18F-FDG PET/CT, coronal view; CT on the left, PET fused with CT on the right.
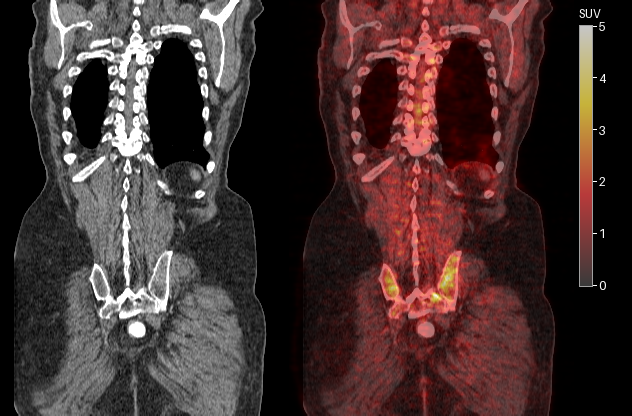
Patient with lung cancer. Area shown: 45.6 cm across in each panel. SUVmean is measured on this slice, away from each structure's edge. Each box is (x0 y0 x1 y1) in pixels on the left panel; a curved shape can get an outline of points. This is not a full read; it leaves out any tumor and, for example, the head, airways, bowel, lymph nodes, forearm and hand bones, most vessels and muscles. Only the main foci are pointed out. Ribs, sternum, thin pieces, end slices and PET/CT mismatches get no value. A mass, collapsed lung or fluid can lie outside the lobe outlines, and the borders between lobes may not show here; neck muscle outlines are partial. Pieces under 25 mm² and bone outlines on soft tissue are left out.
The plane lies in the back part of the trunk.
Structures:
- Lower lobe of the left lung: (148 39 208 168); mean SUV 0.5
- Lower lobe of the right lung: (71 60 107 147); mean SUV 0.5
- Spleen: (190 171 200 181)
- Left paraspinal muscles: (129 163 171 288) and (140 0 161 36); mean SUV 1.2
- Right paraspinal muscles: (75 161 123 291) and (110 0 131 40) and (106 150 113 153); mean SUV 1.2
- Left gluteus maximus: (151 285 239 415); mean SUV 0.7
- Right gluteus maximus: (54 268 113 415); mean SUV 0.7
- Left gluteus medius: (171 253 198 286); mean SUV 0.8
- Left iliac bone: (148 251 171 308); mean SUV 2.8
- Right iliac bone: (89 262 109 299); mean SUV 2.5
- Sacrum: (98 287 158 318) and (126 277 128 284); mean SUV 1.9
- Left scapula: outline 229,0 239,1 232,7 230,14 222,24 223,61 217,85 215,81 219,72 222,53 220,30 214,21 201,18 200,15 205,7 211,15 217,15; mean SUV 1.1
- Right scapula: outline 51,0 55,2 56,12 63,26 70,26 82,21 91,22 91,29 84,25 74,25 74,28 79,29 68,29 64,34 62,37 62,61 59,66 62,47 59,30 51,20; mean SUV 1.1
- Vertebrae (parts of 18 levels): (134 0 142 3) and (133 7 139 16) and (132 21 139 31) and (150 26 159 36) and (129 34 142 44) and (112 37 122 46) and (125 41 152 55) and (112 54 130 66) and (136 54 144 65) and (119 66 126 78) and (135 69 140 83) and (118 84 124 95) and (133 86 140 100) and (117 101 123 110) and (133 103 139 111) and (114 114 123 136) and (133 116 139 128) and (111 129 141 155) and (110 154 116 160) and (137 154 144 160) and (124 161 130 173) and (123 178 128 190) and (121 197 126 211) and (122 214 128 228) and (122 229 128 244) and (123 245 128 259) and (124 260 128 273); mean SUV 1.9
- Right ribs: (90 39 109 48) and (77 49 113 61) and (108 66 117 74) and (68 67 79 76) and (110 79 118 89) and (64 86 70 96) and (109 97 116 106) and (63 107 69 121) and (104 116 113 125) and (62 131 70 143) and (103 133 111 141) and (64 154 75 164) and outline 102,156 102,162 81,181 72,181 72,178 78,172
- Left ribs: (161 24 189 33) and (190 39 201 48) and (153 41 160 48) and (195 52 203 61) and (146 54 152 63) and (142 67 147 80) and (199 67 206 78) and (140 82 145 95) and (201 84 206 96) and (140 99 144 110) and (203 107 208 119) and (140 114 146 125) and (204 131 210 145) and (142 133 147 141) and (145 154 153 164) and (207 163 213 173) and (157 182 168 194) and (195 191 203 198)